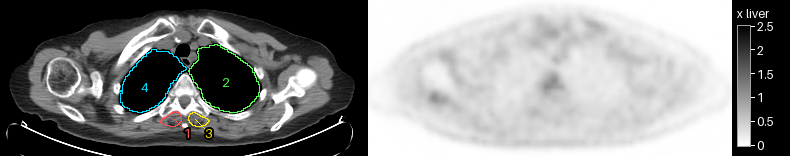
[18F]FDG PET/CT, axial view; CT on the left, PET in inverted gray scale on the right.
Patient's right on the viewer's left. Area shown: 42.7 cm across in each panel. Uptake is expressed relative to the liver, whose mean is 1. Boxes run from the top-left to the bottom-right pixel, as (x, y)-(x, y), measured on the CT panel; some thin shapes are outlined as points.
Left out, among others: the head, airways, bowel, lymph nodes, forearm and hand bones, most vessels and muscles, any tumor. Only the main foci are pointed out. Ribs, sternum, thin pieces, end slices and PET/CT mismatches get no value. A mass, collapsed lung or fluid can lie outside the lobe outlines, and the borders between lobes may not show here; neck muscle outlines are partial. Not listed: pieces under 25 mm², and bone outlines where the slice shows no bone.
The slice passes through the chest.
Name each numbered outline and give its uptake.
1: right deep back muscles, mean uptake 0.5 times the liver's
2: left upper lobe, mean uptake 0.2 times the liver's
3: left deep back muscles
4: right upper lobe, mean uptake 0.3 times the liver's
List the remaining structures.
Left clavicle: (198, 20)-(228, 41); mean uptake 0.4 times the liver's
Right clavicle: outline (160, 19) (169, 21) (173, 31) (146, 42) (119, 65) (119, 59) (130, 40) (151, 28); mean uptake 0.4 times the liver's
Left humerus: (292, 68)-(316, 91)
Right humerus: (46, 58)-(80, 96); mean uptake 0.3 times the liver's
Left scapula: outline (291, 77) (304, 93) (287, 100) (292, 109) (291, 116) (277, 129) (272, 129) (282, 117) (285, 108) (282, 102) (275, 101) (269, 91) (281, 91); mean uptake 0.4 times the liver's
Right scapula: (75, 75)-(101, 97) and (60, 104)-(82, 120)
Vertebrae (parts of two levels): (173, 74)-(195, 95) and (185, 98)-(207, 116) and (160, 99)-(182, 116) and (180, 110)-(187, 115); mean uptake 1.0 times the liver's
Right ribs: (132, 48)-(148, 64) and (113, 82)-(120, 93) and outline (171, 93) (172, 97) (165, 107) (145, 119) (139, 121) (134, 120) (138, 116) (150, 112) (160, 106) and (115, 106)-(123, 113)
Left ribs: (220, 41)-(236, 53) and (254, 68)-(262, 79) and (259, 90)-(267, 100) and outline (196, 94) (203, 102) (219, 113) (227, 113) (235, 115) (242, 112) (249, 112) (249, 114) (239, 119) (232, 119) (223, 116) (217, 113) (216, 111) (213, 110) (209, 111) (200, 104) (196, 97)